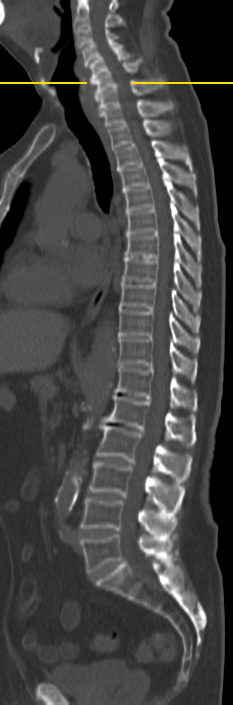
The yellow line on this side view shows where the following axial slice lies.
The line runs through the body of C6.
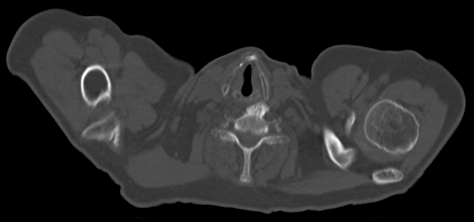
CT, axial slice, bone window.
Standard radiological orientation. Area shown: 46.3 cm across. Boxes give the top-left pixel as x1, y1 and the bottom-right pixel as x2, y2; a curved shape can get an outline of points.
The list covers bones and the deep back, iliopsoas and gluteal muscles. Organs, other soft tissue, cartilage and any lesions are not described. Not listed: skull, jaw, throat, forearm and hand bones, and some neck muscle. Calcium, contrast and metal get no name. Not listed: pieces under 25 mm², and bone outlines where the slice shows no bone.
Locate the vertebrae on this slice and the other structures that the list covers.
Structures:
- C6: x1=221 y1=102 x2=280 y2=133
- Part of C7: outline 215,128 236,135 239,144 245,148 253,148 268,135 285,135 288,141 273,144 263,142 254,148 248,165 251,179 241,181 245,152 236,141 221,139 212,133
- Left clavicle: x1=323 y1=127 x2=356 y2=168
- Right clavicle: x1=113 y1=124 x2=120 y2=147
- Left humerus: x1=364 y1=99 x2=418 y2=154
- Right humerus: x1=80 y1=63 x2=111 y2=108
- Left scapula: x1=373 y1=168 x2=402 y2=184 and x1=353 y1=141 x2=374 y2=153 and x1=345 y1=113 x2=354 y2=134
- Right scapula: x1=82 y1=110 x2=118 y2=141
- Left paraspinal muscles (part): x1=254 y1=148 x2=279 y2=179
- Right paraspinal muscles (part): x1=206 y1=145 x2=236 y2=171